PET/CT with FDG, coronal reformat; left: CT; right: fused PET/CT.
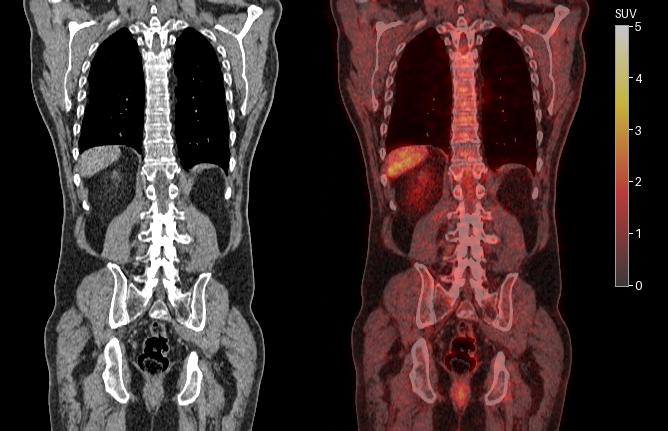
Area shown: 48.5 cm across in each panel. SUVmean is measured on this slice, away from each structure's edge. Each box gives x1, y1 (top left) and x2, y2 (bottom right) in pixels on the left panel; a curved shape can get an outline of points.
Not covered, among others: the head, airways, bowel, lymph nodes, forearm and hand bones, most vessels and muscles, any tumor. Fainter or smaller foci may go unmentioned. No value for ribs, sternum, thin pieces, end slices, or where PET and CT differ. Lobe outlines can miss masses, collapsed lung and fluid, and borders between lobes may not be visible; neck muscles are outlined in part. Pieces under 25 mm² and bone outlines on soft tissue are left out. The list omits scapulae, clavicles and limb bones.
The plane lies in the back part of the trunk.
Right kidney at x1=112 y1=172 x2=117 y2=179. Liver, x1=79 y1=146 x2=120 y2=177, SUVmean 2.3. The left lower lobe is at x1=173 y1=41 x2=229 y2=171, SUVmean 0.4. Right lower lobe x1=79 y1=67 x2=143 y2=153: SUVmean 0.4. Left upper lobe at x1=176 y1=28 x2=208 y2=50. Right upper lobe, x1=88 y1=28 x2=140 y2=98, SUVmean 0.4. The left deep back muscles are at x1=157 y1=0 x2=175 y2=21 and x1=185 y1=259 x2=198 y2=267, SUVmean 0.8. The right deep back muscles are at x1=131 y1=0 x2=149 y2=23, SUVmean 0.7. Left gluteus maximus x1=223 y1=309 x2=254 y2=430: SUVmean 0.6. Right gluteus maximus, x1=57 y1=309 x2=83 y2=423, SUVmean 0.6. Left gluteus medius, x1=206 y1=279 x2=227 y2=344, SUVmean 0.8. Right gluteus medius, x1=77 y1=266 x2=112 y2=323, SUVmean 0.8. Left hip bone x1=177 y1=350 x2=201 y2=404 and x1=188 y1=272 x2=210 y2=331: SUVmean 1.0. Right hip bone x1=102 y1=337 x2=128 y2=402 and x1=107 y1=262 x2=126 y2=327: SUVmean 0.9. The sacrum is at x1=126 y1=283 x2=151 y2=321 and x1=168 y1=290 x2=190 y2=325 and x1=149 y1=302 x2=168 y2=318, SUVmean 1.0. Vertebrae (parts of 17 levels), x1=151 y1=6 x2=156 y2=12 and x1=150 y1=17 x2=159 y2=25 and x1=136 y1=19 x2=173 y2=35 and x1=144 y1=36 x2=151 y2=51 and x1=160 y1=36 x2=166 y2=51 and x1=144 y1=52 x2=167 y2=66 and x1=145 y1=67 x2=167 y2=81 and x1=146 y1=82 x2=168 y2=96 and x1=146 y1=97 x2=168 y2=110 and x1=144 y1=112 x2=170 y2=126 and x1=143 y1=127 x2=172 y2=143 and x1=144 y1=144 x2=173 y2=160 and x1=143 y1=163 x2=176 y2=181 and x1=169 y1=184 x2=177 y2=198 and x1=146 y1=186 x2=154 y2=198 and x1=141 y1=202 x2=182 y2=233 and outline 150,223 153,223 156,235 161,238 163,236 169,237 171,227 175,223 175,231 178,234 187,234 189,241 181,243 173,239 170,242 172,246 170,247 168,258 165,254 164,245 159,244 158,254 155,256 152,240 143,241 139,239 141,230 149,229 and outline 149,245 151,245 155,259 164,259 167,262 173,247 175,247 175,256 178,261 172,260 172,271 168,278 162,263 156,266 152,276 150,271 151,260 141,261 136,258 145,255 and x1=133 y1=266 x2=156 y2=288 and x1=163 y1=270 x2=179 y2=289, SUVmean 1.6. Right ribs at x1=107 y1=19 x2=119 y2=29 and x1=129 y1=26 x2=136 y2=33 and x1=138 y1=37 x2=142 y2=44 and x1=88 y1=43 x2=97 y2=55 and x1=142 y1=49 x2=145 y2=59 and x1=82 y1=62 x2=88 y2=72 and x1=79 y1=77 x2=84 y2=87 and x1=77 y1=92 x2=84 y2=100 and x1=77 y1=105 x2=83 y2=117 and x1=73 y1=124 x2=79 y2=136 and x1=73 y1=148 x2=76 y2=160 and x1=74 y1=174 x2=79 y2=185 and x1=82 y1=202 x2=87 y2=209. Left ribs at x1=174 y1=21 x2=186 y2=29 and x1=202 y1=30 x2=215 y2=40 and x1=169 y1=36 x2=174 y2=44 and x1=218 y1=47 x2=225 y2=57 and x1=166 y1=49 x2=169 y2=59 and x1=223 y1=60 x2=229 y2=70 and x1=224 y1=75 x2=231 y2=85 and x1=226 y1=92 x2=231 y2=104 and x1=229 y1=111 x2=234 y2=121 and x1=230 y1=131 x2=234 y2=143 and x1=230 y1=159 x2=234 y2=171 and x1=225 y1=187 x2=229 y2=198.